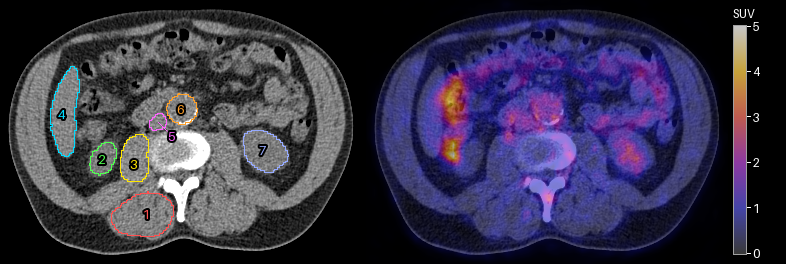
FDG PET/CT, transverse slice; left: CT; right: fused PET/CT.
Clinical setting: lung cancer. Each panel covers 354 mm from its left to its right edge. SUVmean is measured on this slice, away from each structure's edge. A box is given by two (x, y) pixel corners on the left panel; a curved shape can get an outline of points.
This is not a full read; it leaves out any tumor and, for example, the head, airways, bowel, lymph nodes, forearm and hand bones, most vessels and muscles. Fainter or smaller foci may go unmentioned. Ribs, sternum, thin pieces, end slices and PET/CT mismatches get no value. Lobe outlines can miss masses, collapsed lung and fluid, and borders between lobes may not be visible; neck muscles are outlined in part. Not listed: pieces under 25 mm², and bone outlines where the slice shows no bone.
Abdomen.
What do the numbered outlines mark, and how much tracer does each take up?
1: right deep back muscles, SUVmean about 0.7
2: right kidney
3: right psoas, SUVmean about 0.8
4: liver
5: inferior vena cava, SUVmean about 1.9
6: aorta, SUVmean about 1.9
7: left kidney, SUVmean about 1.7
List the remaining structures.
Left deep back muscles: (189, 185)-(253, 233); SUVmean about 0.6
Left psoas: (211, 133)-(239, 175); SUVmean about 0.8
Vertebrae (parts of two levels): (180, 133)-(210, 169) and outline (191, 177) (196, 177) (197, 185) (186, 194) (183, 219) (178, 221) (177, 199) (173, 193) (164, 189) (164, 183) (170, 179) (182, 186) and (158, 177)-(163, 187); SUVmean about 1.4
On PET there is increased uptake at (82, 141)-(89, 158), in or next to the right kidney (peak over SUV 5, where the scale ends).